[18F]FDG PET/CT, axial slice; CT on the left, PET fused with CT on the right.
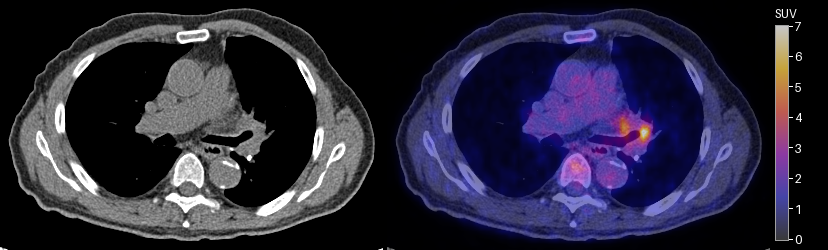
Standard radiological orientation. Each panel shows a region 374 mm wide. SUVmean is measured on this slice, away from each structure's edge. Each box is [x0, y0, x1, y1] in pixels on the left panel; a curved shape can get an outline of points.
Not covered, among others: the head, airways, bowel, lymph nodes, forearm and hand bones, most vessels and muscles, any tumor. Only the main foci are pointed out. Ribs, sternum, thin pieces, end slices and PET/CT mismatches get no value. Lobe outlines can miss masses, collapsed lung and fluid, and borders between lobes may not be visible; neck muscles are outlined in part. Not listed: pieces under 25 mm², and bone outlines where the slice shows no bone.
Thoracic level.
| Structure | Location | Uptake |
|---|---|---|
| left lower lobe | [226, 152, 303, 206] | SUVmean 0.8 |
| right lower lobe | [78, 141, 178, 196] | SUVmean 0.7 |
| left upper lobe | [226, 36, 315, 165] | SUVmean 0.7 |
| right upper lobe | [65, 44, 191, 154] | SUVmean 0.5 |
| aorta | [167, 60, 201, 95] and [209, 156, 240, 188] | SUVmean 2.0 |
| pulmonary artery | [144, 66, 229, 132] and [249, 141, 258, 154] | SUVmean 2.0 |
| left deep back muscles | [190, 206, 225, 226] | SUVmean 1.0 |
| right deep back muscles | [142, 203, 180, 223] | SUVmean 0.8 |
| left scapula | outline 338,144 344,146 342,155 328,165 320,184 304,198 297,200 302,193 315,186 332,150 | - |
| right scapula | outline 39,131 58,170 73,181 79,190 61,178 50,159 41,152 36,142 36,135 | - |
| sternum | [176, 29, 208, 43] | - |
| vertebra | [173, 153, 203, 186] and [166, 193, 218, 211] | SUVmean 2.7 |
| right ribs | [73, 55, 92, 77] and [56, 104, 63, 132] and [73, 164, 97, 194] | - |
| left ribs | [298, 60, 315, 94] and [313, 129, 322, 159] and outline 289,192 292,192 291,197 280,208 265,216 256,214 262,206 | - |
Focal uptake in the chest, left of the midline, next to the left upper lobe and the pulmonary artery, at [251, 125, 262, 141]: peak above SUV 7, the top of the scale. Focal uptake in the chest, left of the midline, at [234, 118, 242, 136]: peak SUV 5.1 in this picture.